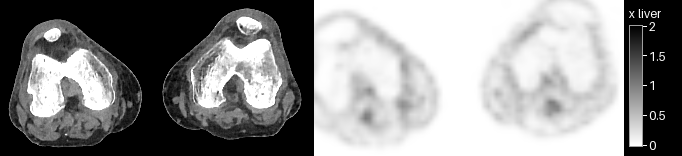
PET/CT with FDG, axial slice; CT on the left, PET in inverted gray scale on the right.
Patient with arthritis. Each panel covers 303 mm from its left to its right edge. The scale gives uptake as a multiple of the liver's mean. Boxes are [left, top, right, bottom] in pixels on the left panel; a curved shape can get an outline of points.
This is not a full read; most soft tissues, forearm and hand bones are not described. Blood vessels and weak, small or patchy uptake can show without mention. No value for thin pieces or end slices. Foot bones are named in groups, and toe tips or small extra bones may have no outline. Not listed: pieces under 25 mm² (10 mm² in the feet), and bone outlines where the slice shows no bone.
Knee region.
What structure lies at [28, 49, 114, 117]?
Right femur, mean uptake 0.3 times the liver's outside the focus.
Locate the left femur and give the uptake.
At [191, 38, 282, 108]; mean uptake 0.2 times the liver's.
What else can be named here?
Right patella: [43, 27, 59, 39]
Left patella: [237, 16, 262, 32]; mean uptake 0.2 times the liver's
A focus of increased uptake lies at the edge of the right femur, at [48, 112, 56, 121]; peak uptake 1.0 times the liver's mean. A blood vessel, other physiologic uptake, inflammation or a lesion can look like this.